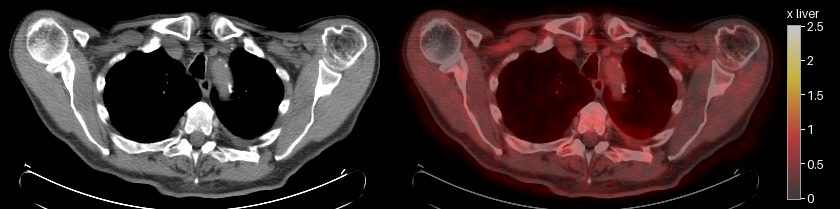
[18F]FDG PET/CT, axial view; left: CT; right: fused PET/CT.
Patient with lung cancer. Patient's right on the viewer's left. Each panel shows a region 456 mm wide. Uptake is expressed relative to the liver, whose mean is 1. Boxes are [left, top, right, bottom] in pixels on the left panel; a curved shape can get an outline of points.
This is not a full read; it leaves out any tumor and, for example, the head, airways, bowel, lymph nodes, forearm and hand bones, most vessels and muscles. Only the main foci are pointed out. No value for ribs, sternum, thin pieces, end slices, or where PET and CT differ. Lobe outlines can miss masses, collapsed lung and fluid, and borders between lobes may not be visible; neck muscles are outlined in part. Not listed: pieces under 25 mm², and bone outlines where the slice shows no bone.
The slice passes through the chest.
[{"structure": "right lower lobe", "location": "outline 169,127 172,127 163,139 150,141 149,143 137,141 143,137 166,130"}, {"structure": "left upper lobe", "location": "[220, 49, 282, 134]", "uptake": "mean uptake 0.3 times the liver's"}, {"structure": "right upper lobe", "location": "[104, 49, 200, 140]", "uptake": "mean uptake 0.2 times the liver's"}, {"structure": "aorta", "location": "[213, 64, 230, 84]"}, {"structure": "left deep back muscles", "location": "[201, 156, 227, 174]", "uptake": "mean uptake 0.4 times the liver's"}, {"structure": "right deep back muscles", "location": "[160, 155, 191, 174]", "uptake": "mean uptake 0.4 times the liver's"}, {"structure": "left clavicle", "location": "[214, 18, 242, 39]", "uptake": "mean uptake 0.6 times the liver's"}, {"structure": "right clavicle", "location": "[152, 16, 191, 38]", "uptake": "mean uptake 0.5 times the liver's"}, {"structure": "left humerus", "location": "[322, 25, 366, 70]", "uptake": "mean uptake 0.3 times the liver's"}, {"structure": "right humerus", "location": "[27, 18, 67, 63]", "uptake": "mean uptake 0.1 times the liver's"}, {"structure": "left scapula", "location": "outline 320,60 337,71 340,78 328,94 319,97 315,102 312,123 306,133 288,155 276,158 301,134 311,119", "uptake": "mean uptake 0.5 times the liver's"}, {"structure": "right scapula", "location": "outline 66,51 75,66 73,104 90,135 107,149 106,153 88,139 74,114 71,96 61,74 47,69 48,64 59,59 and [74, 30, 87, 45]", "uptake": "mean uptake 0.5 times the liver's"}, {"structure": "vertebrae (parts of three levels)", "location": "[189, 102, 212, 115] and [184, 112, 211, 135] and [164, 139, 190, 156] and [202, 142, 213, 150] and [211, 152, 227, 161] and [194, 155, 196, 162]", "uptake": "mean uptake 0.8 times the liver's"}, {"structure": "right ribs", "location": "[142, 38, 158, 52] and [110, 53, 124, 65] and [97, 77, 104, 91] and [98, 105, 108, 122] and [161, 130, 181, 149] and [113, 135, 160, 153]"}, {"structure": "left ribs", "location": "[245, 40, 262, 57] and [277, 68, 288, 80] and [279, 101, 288, 113] and [260, 129, 279, 146] and [219, 147, 259, 161]"}]